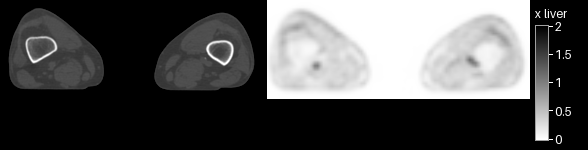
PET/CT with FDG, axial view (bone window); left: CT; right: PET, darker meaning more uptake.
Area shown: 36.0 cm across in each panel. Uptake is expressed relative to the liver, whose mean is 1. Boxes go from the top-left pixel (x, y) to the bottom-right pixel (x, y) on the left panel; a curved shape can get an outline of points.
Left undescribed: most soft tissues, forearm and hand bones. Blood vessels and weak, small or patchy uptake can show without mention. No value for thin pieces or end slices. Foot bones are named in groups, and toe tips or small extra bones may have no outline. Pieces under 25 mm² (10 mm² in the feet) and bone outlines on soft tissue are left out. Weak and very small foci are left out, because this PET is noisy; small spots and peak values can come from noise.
Thigh level.
| Structure | Location | Uptake |
|---|---|---|
| left femur | (206, 40) to (233, 65) | mean uptake 0.1 times the liver's |
| right femur | (25, 36) to (57, 63) | mean uptake 0.1 times the liver's |